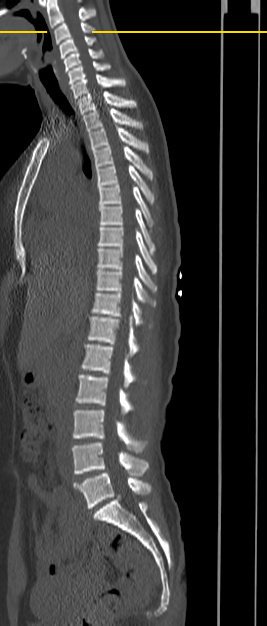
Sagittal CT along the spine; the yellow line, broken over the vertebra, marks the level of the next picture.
The line runs through the body of C3.
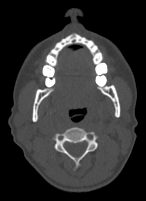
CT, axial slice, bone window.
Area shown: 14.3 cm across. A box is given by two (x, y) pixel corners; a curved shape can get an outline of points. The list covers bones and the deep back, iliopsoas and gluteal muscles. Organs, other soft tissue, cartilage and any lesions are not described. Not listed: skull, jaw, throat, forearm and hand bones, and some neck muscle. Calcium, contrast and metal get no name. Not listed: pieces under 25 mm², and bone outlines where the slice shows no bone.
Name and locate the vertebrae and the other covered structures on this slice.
The C3 vertebra is at outline (71, 127) (96, 135) (96, 148) (88, 151) (75, 169) (76, 163) (54, 148) (56, 140) (53, 139) (54, 135) (63, 134).